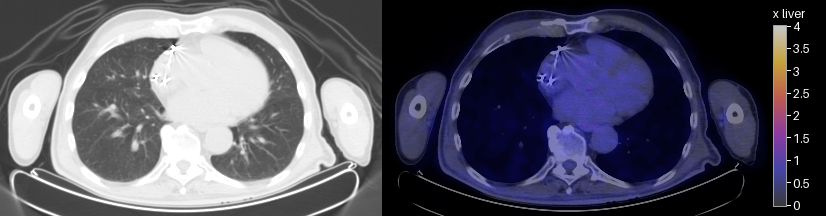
PET/CT with FDG, transverse slice (lung window); left: CT; right: fused PET/CT.
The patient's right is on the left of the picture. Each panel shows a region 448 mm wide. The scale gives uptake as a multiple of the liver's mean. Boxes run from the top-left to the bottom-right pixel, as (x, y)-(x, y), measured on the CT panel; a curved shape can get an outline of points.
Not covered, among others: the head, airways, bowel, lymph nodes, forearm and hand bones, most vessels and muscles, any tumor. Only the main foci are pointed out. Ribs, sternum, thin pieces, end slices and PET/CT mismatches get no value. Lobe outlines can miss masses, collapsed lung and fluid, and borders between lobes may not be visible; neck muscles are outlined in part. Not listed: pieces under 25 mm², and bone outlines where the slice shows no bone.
Thoracic level.
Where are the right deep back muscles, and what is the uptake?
At (143, 179)-(178, 194); mean uptake 0.3 times the liver's.
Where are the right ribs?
At (97, 37)-(120, 55) and (73, 73)-(85, 88) and (66, 104)-(73, 119) and (69, 135)-(74, 150) and outline (165, 157) (168, 164) (158, 177) (148, 182) (139, 183) (142, 179) (151, 174) and (82, 167)-(103, 186).
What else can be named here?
Right ventricle: (195, 38)-(240, 65); mean uptake 0.7 times the liver's
Right lower lobe: (71, 88)-(168, 182); mean uptake 0.3 times the liver's
Aorta: (205, 126)-(232, 154) and (179, 60)-(199, 82); mean uptake 0.7 times the liver's
Left lower lobe: (211, 96)-(304, 181); mean uptake 0.3 times the liver's
Myocardium: outline (240, 55) (253, 57) (261, 63) (266, 72) (268, 87) (262, 103) (255, 110) (246, 115) (232, 116) (227, 110) (249, 104) (257, 94) (258, 76) (244, 62) (220, 75) (213, 74) (209, 66); mean uptake 0.6 times the liver's
Left atrium: (169, 89)-(225, 122); mean uptake 0.8 times the liver's
Left ribs: (280, 50)-(293, 67) and (298, 83)-(305, 97) and (304, 113)-(310, 128) and (296, 143)-(303, 157) and outline (201, 156) (215, 171) (241, 184) (241, 186) (237, 187) (213, 179) (197, 163) and (268, 171)-(288, 185)
Left deep back muscles: (188, 180)-(228, 194); mean uptake 0.4 times the liver's
Left humerus: (341, 103)-(356, 123); mean uptake 0.2 times the liver's
Right upper lobe: (138, 38)-(147, 40)
Left upper lobe: outline (226, 30) (255, 34) (273, 46) (291, 69) (298, 95) (265, 104) (270, 93) (270, 78) (264, 62) (246, 46) (225, 37) (223, 33); mean uptake 0.2 times the liver's
Left ventricle: (202, 63)-(258, 109); mean uptake 0.7 times the liver's
Right atrium: (151, 52)-(176, 92); mean uptake 0.8 times the liver's
Vertebrae (parts of two levels): (166, 128)-(201, 172) and (167, 171)-(198, 184); mean uptake 0.8 times the liver's
Sternum: (174, 19)-(204, 34)
Right humerus: (24, 95)-(39, 117); mean uptake 0.2 times the liver's
Right middle lobe: (78, 38)-(177, 97); mean uptake 0.2 times the liver's